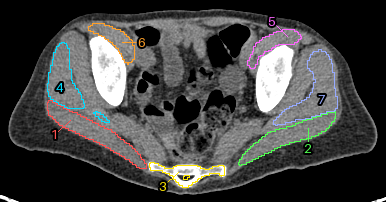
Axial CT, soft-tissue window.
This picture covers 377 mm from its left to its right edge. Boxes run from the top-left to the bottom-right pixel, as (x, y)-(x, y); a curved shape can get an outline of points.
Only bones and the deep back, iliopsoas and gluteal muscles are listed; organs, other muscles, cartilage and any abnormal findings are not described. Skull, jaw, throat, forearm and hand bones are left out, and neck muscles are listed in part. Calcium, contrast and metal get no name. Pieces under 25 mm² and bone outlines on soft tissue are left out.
The slice passes through the pelvis.
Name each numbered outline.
1: right gluteus maximus
2: left gluteus maximus
3: sacrum
4: right gluteus medius
5: left iliopsoas muscle
6: right iliopsoas muscle
7: left gluteus medius
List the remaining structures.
Left pelvic bone: (256, 45)-(292, 110)
Right pelvic bone: (90, 36)-(124, 105)
Left gluteus minimus: (282, 49)-(311, 105)
Right gluteus minimus: (72, 37)-(100, 99)